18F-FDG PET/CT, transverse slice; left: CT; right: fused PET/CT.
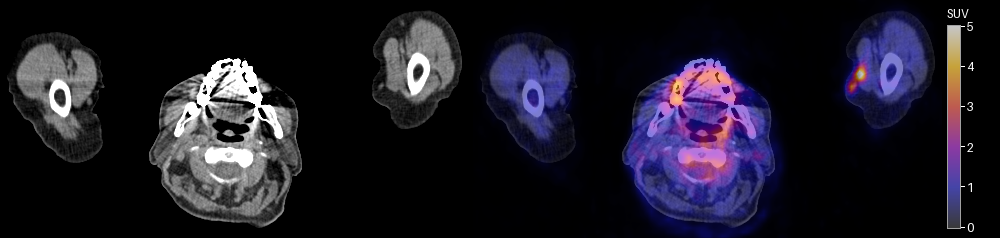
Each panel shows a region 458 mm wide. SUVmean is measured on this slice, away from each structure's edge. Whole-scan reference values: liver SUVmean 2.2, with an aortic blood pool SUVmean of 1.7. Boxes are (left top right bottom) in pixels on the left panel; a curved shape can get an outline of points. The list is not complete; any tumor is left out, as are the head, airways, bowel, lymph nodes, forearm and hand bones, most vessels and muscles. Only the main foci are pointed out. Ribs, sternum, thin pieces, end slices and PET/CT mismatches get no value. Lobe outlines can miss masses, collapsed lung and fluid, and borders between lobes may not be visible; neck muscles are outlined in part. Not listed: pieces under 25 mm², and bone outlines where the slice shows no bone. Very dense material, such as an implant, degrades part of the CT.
Level of the upper cervical spine.
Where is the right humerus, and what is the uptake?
At (49 78 70 117); SUVmean about 1.0.
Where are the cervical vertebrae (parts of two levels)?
At (192 147 198 151) and (215 147 251 166) and (205 149 214 161).
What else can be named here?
Left humerus: (408 51 429 95); SUVmean about 1.0
A focus of increased uptake lies in the left arm or shoulder, at (382 67 392 80); peak over SUV 5, where the scale ends. A focus of increased uptake lies at the level of the upper neck, over 4 cm in front of the spine, at (198 80 209 103); peak SUV 3.9 in this picture. A focus of increased uptake lies at the level of the upper neck, over 4 cm in front of the spine, at (226 73 252 81); peak SUV 3.3 in this picture.